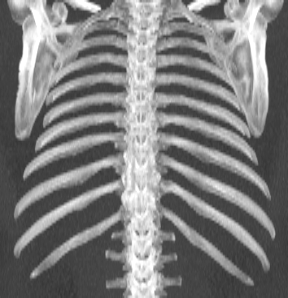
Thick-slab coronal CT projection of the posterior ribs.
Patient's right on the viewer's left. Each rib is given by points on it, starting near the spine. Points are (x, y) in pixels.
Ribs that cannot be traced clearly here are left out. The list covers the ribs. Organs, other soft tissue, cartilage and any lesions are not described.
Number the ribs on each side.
Right 1st rib: (118, 4)
Left 1st rib: (176, 3)
Right 2nd rib: (117, 16) (95, 18)
Left 2nd rib: (174, 15)
Right 3rd rib: (115, 25) (94, 27)
Left 3rd rib: (173, 28) (194, 29)
Right 4th rib: (114, 39) (93, 42)
Left 4th rib: (172, 42) (193, 44)
Right 5th rib: (112, 58) (92, 61) (71, 68)
Left 5th rib: (171, 58) (191, 62) (212, 69)
Right 6th rib: (112, 77) (91, 80) (70, 86)
Left 6th rib: (170, 78) (191, 83) (212, 89)
Right 7th rib: (111, 98) (90, 100) (70, 106)
Left 7th rib: (170, 99) (190, 103) (211, 110)
Right 8th rib: (111, 118) (91, 119) (70, 126)
Left 8th rib: (170, 118) (191, 123) (212, 131)
Right 9th rib: (112, 136) (91, 141) (70, 148)
Left 9th rib: (170, 139) (191, 147) (212, 156)
Right 10th rib: (112, 161) (91, 169) (70, 177)
Left 10th rib: (170, 163) (191, 174) (212, 185)
Right 11th rib: (112, 186) (91, 195) (70, 205)
Left 11th rib: (170, 186) (191, 199) (212, 212)
Right 12th rib: (112, 219) (92, 232) (71, 242)
Left 12th rib: (171, 215) (192, 235) (213, 251)